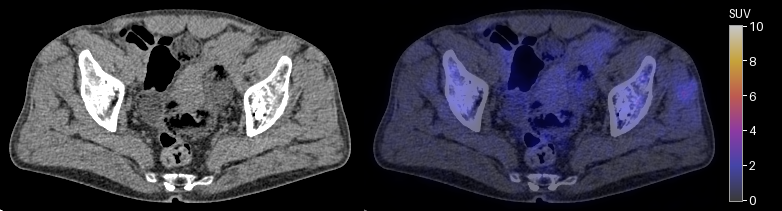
PET/CT with FDG, transverse slice; left: CT; right: fused PET/CT.
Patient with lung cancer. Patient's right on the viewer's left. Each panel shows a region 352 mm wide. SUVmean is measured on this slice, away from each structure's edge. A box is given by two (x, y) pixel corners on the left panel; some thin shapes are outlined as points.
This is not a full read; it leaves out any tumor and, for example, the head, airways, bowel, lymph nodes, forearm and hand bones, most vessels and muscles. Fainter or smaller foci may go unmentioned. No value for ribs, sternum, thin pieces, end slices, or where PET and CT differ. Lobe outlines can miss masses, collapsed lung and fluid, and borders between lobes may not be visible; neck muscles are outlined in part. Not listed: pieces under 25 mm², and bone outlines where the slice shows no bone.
The slice passes through the pelvis.
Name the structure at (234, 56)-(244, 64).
Left external iliac artery.
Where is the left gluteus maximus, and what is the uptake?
Outline (333, 134) (337, 138) (338, 153) (332, 160) (279, 170) (227, 189) (216, 184) (231, 168) (244, 162) (273, 151) (323, 141); SUVmean 0.4.
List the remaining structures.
Right gluteus maximus: outline (33, 118) (57, 136) (93, 145) (126, 159) (146, 181) (146, 186) (138, 189) (93, 170) (31, 160) (22, 152) (21, 142); SUVmean 0.4
Left iliopsoas: (238, 39)-(290, 84); SUVmean 0.6
Left gluteus minimus: outline (298, 61) (303, 62) (304, 69) (297, 107) (286, 126) (273, 130) (290, 97); SUVmean 0.8
Left external iliac or femoral vein: (230, 64)-(238, 77)
Left gluteus medius: (273, 62)-(334, 144); SUVmean 1.1
Left hip bone: (244, 56)-(290, 135); SUVmean 1.5
Right gluteus medius: (31, 67)-(69, 132); SUVmean 0.6
Right external iliac vein: (134, 59)-(144, 80)
Sacrum: (164, 175)-(212, 190) and (147, 173)-(155, 181)
Right gluteus minimus: outline (64, 56) (69, 58) (73, 89) (86, 108) (90, 123) (77, 118) (59, 92) (57, 68); SUVmean 0.9
Right iliopsoas: (76, 34)-(130, 80); SUVmean 0.6
Right external iliac artery: (127, 48)-(138, 60)
Right ilium and acetabulum: (79, 50)-(124, 130); SUVmean 1.4